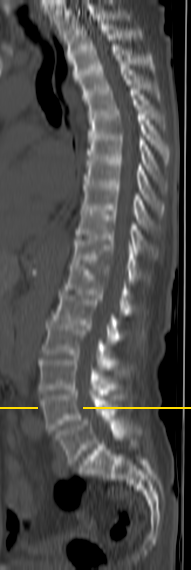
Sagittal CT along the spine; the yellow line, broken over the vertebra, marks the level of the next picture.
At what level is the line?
The line runs through the body of L4.
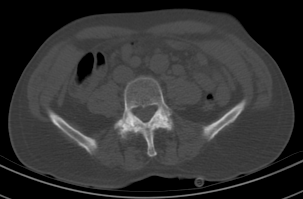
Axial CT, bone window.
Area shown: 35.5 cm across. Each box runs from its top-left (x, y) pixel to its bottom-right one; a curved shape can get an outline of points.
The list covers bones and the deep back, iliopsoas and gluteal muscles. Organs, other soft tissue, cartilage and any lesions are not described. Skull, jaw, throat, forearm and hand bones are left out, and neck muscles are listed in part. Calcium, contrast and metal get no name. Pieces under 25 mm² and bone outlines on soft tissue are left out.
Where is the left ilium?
Outline (243, 100) (245, 104) (234, 120) (207, 139) (204, 136) (204, 128) (220, 119).
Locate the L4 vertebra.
At (120, 77) to (171, 156).
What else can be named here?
Right ilium: outline (48, 110) (94, 140) (94, 152) (89, 153) (59, 128) (50, 119)
Left deep back muscles: (157, 125) to (201, 164)
Left psoas: (165, 77) to (199, 104)
Right psoas: (87, 82) to (120, 115)
Right deep back muscles: (98, 134) to (145, 169)